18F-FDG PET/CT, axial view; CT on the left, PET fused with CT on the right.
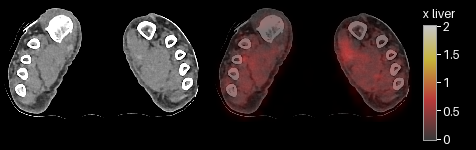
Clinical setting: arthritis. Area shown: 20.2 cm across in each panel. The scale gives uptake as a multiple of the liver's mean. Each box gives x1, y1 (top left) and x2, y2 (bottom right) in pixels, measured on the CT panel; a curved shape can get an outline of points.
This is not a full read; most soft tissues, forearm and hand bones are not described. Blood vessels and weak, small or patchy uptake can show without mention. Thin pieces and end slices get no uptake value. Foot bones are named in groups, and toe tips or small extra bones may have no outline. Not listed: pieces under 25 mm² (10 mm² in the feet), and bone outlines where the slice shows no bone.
Ankle or foot level.
Left metatarsal bones, x1=176 y1=48 x2=192 y2=88 and x1=136 y1=20 x2=155 y2=39 and x1=165 y1=34 x2=177 y2=47, mean uptake 0.1 times the liver's. Right metatarsal bones, x1=47 y1=14 x2=72 y2=41 and x1=15 y1=52 x2=31 y2=96 and x1=27 y1=37 x2=40 y2=48, mean uptake 0.1 times the liver's.